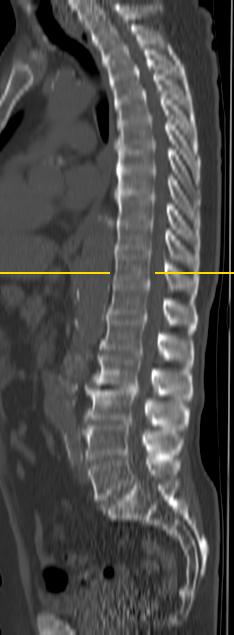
Sagittal CT along the spine; the yellow line, broken over the vertebra, marks the level of the next picture.
The line crosses the T11 vertebral body.
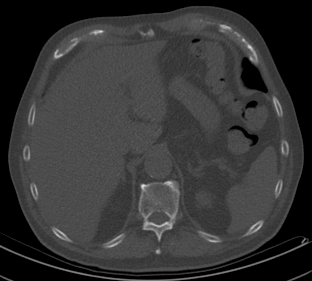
CT, axial slice, bone window.
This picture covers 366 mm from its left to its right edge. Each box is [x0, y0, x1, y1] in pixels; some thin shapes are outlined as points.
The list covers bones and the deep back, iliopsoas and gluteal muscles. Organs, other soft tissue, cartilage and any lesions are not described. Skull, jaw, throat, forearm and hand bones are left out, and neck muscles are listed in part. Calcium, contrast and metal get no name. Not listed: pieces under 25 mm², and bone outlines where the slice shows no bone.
On this slice:
T11 vertebra: [139, 181, 178, 240]
Left 7th rib: [273, 97, 281, 116]
Left 8th rib: [282, 141, 287, 155]
Left 9th rib: [275, 180, 281, 198]
Left 10th rib: [243, 221, 262, 236]
Left 11th rib: [197, 231, 220, 242]
Right 7th rib: [28, 106, 34, 125]
Right 8th rib: [23, 146, 28, 160]
Right 9th rib: [31, 184, 37, 199]
Right 10th rib: [52, 228, 71, 242]
Right 11th rib: [104, 233, 125, 247]
Left deep back muscles: [163, 233, 212, 255]
Right deep back muscles: [111, 234, 154, 256]